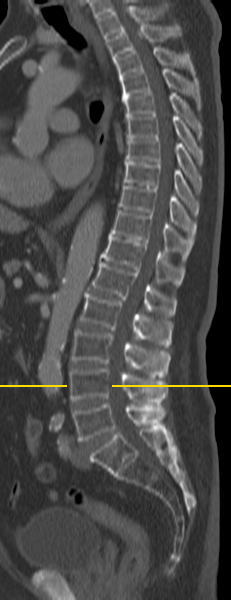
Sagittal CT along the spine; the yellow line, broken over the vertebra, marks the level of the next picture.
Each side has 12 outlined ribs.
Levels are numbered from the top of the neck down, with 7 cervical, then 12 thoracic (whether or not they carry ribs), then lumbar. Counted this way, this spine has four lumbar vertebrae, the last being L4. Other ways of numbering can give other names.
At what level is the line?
Level: L3.
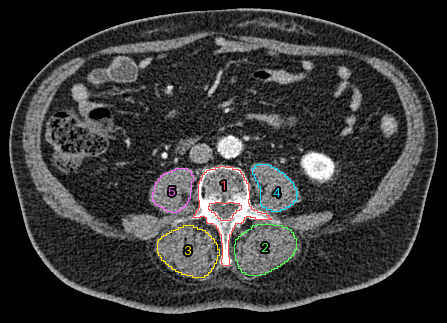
Transverse CT slice, soft-tissue window.
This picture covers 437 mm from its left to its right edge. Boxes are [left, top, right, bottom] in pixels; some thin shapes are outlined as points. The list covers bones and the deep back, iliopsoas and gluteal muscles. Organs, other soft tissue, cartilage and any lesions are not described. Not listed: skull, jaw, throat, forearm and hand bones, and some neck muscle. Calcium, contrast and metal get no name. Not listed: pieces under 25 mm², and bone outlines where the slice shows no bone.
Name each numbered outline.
1: L3 vertebra
2: left deep back muscles
3: right deep back muscles
4: left psoas
5: right psoas